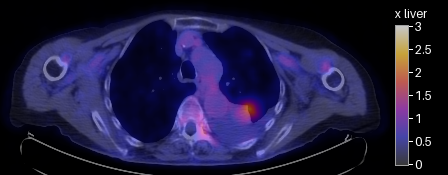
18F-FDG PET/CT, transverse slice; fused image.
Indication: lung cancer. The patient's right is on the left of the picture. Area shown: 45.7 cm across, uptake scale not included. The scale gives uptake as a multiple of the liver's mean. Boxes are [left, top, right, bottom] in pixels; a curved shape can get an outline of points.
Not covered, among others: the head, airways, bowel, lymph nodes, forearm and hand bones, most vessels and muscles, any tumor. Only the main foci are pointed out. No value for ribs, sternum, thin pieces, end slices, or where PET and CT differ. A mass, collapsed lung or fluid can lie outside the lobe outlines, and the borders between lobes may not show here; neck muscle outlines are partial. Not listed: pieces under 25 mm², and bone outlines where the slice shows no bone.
Thoracic level.
[{"structure": "right lower lobe", "location": "[127, 99, 182, 141]", "uptake": "mean uptake 0.2 times the liver's"}, {"structure": "left upper lobe", "location": "[206, 28, 278, 122]", "uptake": "mean uptake 0.3 times the liver's"}, {"structure": "right upper lobe", "location": "[111, 23, 192, 127]", "uptake": "mean uptake 0.2 times the liver's"}, {"structure": "aorta", "location": "[192, 49, 227, 116]", "uptake": "mean uptake 0.8 times the liver's"}, {"structure": "left deep back muscles", "location": "[195, 141, 216, 154]"}, {"structure": "right deep back muscles", "location": "[163, 140, 188, 154]", "uptake": "mean uptake 0.4 times the liver's"}, {"structure": "left humerus", "location": "[322, 67, 343, 90]", "uptake": "mean uptake 0.4 times the liver's"}, {"structure": "right humerus", "location": "[43, 55, 67, 80]", "uptake": "mean uptake 0.3 times the liver's"}, {"structure": "left scapula", "location": "outline 285,125 290,126 287,133 279,141 258,154 257,152 263,149"}, {"structure": "right scapula", "location": "outline 95,110 103,121 107,131 119,146 126,150 125,152 119,151 105,132 97,126 93,118 93,111"}, {"structure": "sternum", "location": "[173, 17, 218, 28]"}, {"structure": "vertebrae (parts of two levels)", "location": "[178, 97, 201, 115] and [170, 115, 212, 145]"}, {"structure": "right ribs", "location": "[120, 39, 130, 56] and [105, 78, 109, 90] and [106, 99, 111, 110] and [113, 118, 120, 128] and [173, 119, 177, 128] and [127, 137, 142, 145]"}, {"structure": "left ribs", "location": "[262, 43, 271, 59] and [275, 103, 281, 113] and [265, 119, 273, 130] and [203, 121, 212, 132] and [238, 139, 255, 149]"}]
Focal uptake in the left lung field, in or next to the left upper lobe, at [241, 102, 256, 117]: peak uptake 2.1 times the liver's mean. Focal uptake in the chest, left of the midline, next to the spine and a left rib, at [202, 125, 205, 133]: peak uptake 1.4 times the liver's mean. At the edge of a vertebra, degenerative change or muscle can take up FDG; infection, inflammation or a tumor can look the same.